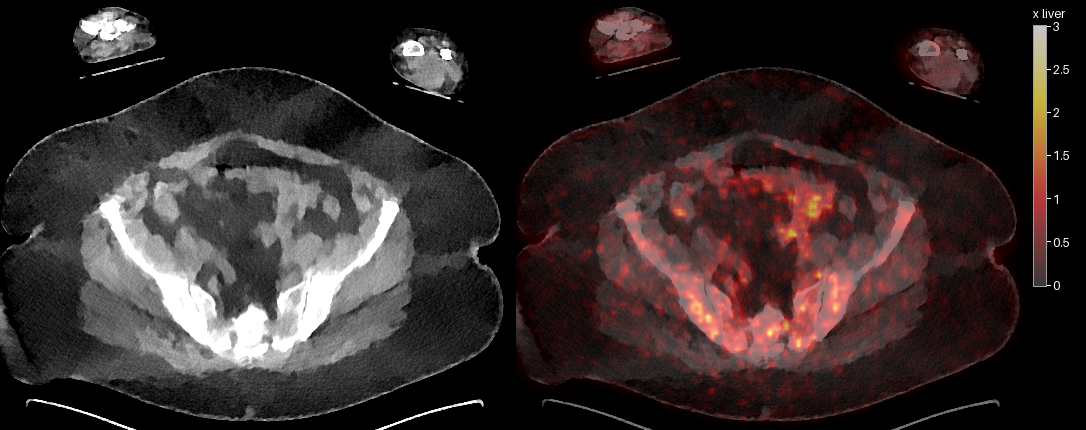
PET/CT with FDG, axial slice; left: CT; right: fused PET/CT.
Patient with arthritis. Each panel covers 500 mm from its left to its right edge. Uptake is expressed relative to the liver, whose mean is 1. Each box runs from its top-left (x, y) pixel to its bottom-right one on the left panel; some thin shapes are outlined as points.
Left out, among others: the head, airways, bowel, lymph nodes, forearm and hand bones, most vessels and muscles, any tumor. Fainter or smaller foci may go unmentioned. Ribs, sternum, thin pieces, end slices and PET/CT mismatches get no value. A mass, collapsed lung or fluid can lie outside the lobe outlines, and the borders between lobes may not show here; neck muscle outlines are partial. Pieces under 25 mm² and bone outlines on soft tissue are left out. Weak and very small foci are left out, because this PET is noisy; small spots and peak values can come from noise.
The slice passes through the pelvis.
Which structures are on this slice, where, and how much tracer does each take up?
[{"structure": "left iliac artery", "location": "(281, 237) to (291, 249)"}, {"structure": "right iliac artery", "location": "(198, 239) to (210, 249)"}, {"structure": "left iliac vein", "location": "(283, 250) to (293, 264)"}, {"structure": "right iliac vein", "location": "(204, 250) to (210, 258)"}, {"structure": "left deep back muscles", "location": "(264, 352) to (280, 365)"}, {"structure": "right deep back muscles", "location": "(224, 352) to (242, 361)"}, {"structure": "left gluteus maximus", "location": "outline (400, 285) (407, 287) (408, 298) (399, 321) (387, 334) (364, 348) (311, 365) (298, 360) (298, 353) (335, 324) (364, 310)", "uptake": "mean uptake 0.2 times the liver's"}, {"structure": "right gluteus maximus", "location": "(81, 284) to (208, 369)", "uptake": "mean uptake 0.2 times the liver's"}, {"structure": "left gluteus medius", "location": "(335, 222) to (410, 309)", "uptake": "mean uptake 0.4 times the liver's"}, {"structure": "right gluteus medius", "location": "outline (84, 230) (97, 233) (116, 258) (159, 296) (163, 308) (151, 311) (92, 278) (81, 254)", "uptake": "mean uptake 0.3 times the liver's"}, {"structure": "right gluteus minimus", "location": "outline (100, 221) (108, 225) (120, 248) (136, 265) (136, 268) (112, 252)"}, {"structure": "left iliopsoas", "location": "(291, 215) to (377, 271)", "uptake": "mean uptake 0.3 times the liver's"}, {"structure": "right iliopsoas", "location": "(124, 218) to (207, 275)", "uptake": "mean uptake 0.3 times the liver's"}, {"structure": "left ilium", "location": "outline (384, 201) (395, 203) (398, 211) (383, 242) (366, 262) (344, 275) (334, 289) (323, 322) (302, 340) (310, 286) (308, 280) (318, 275) (331, 277) (364, 253) (376, 236)", "uptake": "mean uptake 0.9 times the liver's"}, {"structure": "right ilium", "location": "outline (112, 198) (117, 203) (128, 239) (146, 262) (159, 272) (178, 277) (188, 284) (189, 296) (200, 317) (198, 340) (173, 319) (156, 281) (121, 247) (112, 224) (100, 210) (101, 203)", "uptake": "mean uptake 0.9 times the liver's"}, {"structure": "sacrum", "location": "(190, 281) to (307, 359)", "uptake": "mean uptake 0.9 times the liver's"}]